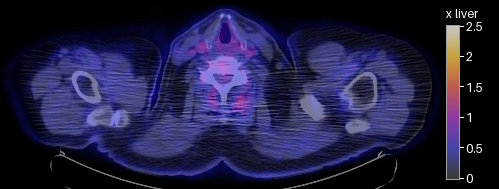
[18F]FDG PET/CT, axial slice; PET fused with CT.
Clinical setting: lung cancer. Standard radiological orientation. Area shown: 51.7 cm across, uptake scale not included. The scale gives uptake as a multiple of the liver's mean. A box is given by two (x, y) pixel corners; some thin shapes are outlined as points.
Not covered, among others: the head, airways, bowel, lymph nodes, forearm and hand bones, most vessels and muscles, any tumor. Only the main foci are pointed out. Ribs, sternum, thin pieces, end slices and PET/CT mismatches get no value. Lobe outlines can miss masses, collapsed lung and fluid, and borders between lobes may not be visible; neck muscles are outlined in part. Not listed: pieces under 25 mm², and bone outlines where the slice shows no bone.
Level of the middle cervical spine.
| Structure | Location | Uptake |
|---|---|---|
| left paraspinal muscles (part) | (231, 91)-(252, 124) | about 0.8 x liver |
| right paraspinal muscles (part) | (196, 92)-(214, 117) | about 0.5 x liver |
| left clavicle | (302, 96)-(325, 120) | about 0.3 x liver |
| right clavicle | (114, 112)-(126, 125) | - |
| left humerus | (342, 72)-(376, 113) | about 0.2 x liver |
| right humerus | (72, 70)-(100, 103) | about 0.3 x liver |
| left scapula | (347, 115)-(368, 131) | - |
| right scapula | (88, 106)-(113, 124) | - |
| cervical vertebrae (parts of two levels) | (219, 57)-(229, 60) and (199, 58)-(249, 104) | about 0.7 x liver |